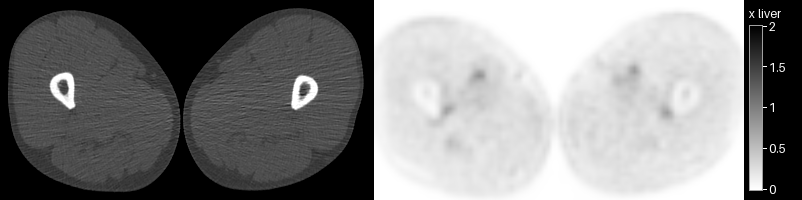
18F-FDG PET/CT, axial view (bone window); left: CT; right: PET, darker meaning more uptake.
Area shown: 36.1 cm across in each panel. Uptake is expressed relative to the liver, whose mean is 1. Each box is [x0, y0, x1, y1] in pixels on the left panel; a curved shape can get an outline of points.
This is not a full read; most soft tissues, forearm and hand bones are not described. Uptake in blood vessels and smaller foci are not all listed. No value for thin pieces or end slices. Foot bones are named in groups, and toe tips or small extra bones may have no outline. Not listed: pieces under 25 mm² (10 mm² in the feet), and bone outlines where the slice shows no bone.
The slice passes through the thighs.
| Structure | Location | Uptake |
|---|---|---|
| left femur | [290, 74, 318, 110] | mean uptake 0.2 times the liver's |
| right femur | [49, 71, 75, 109] | mean uptake 0.2 times the liver's |